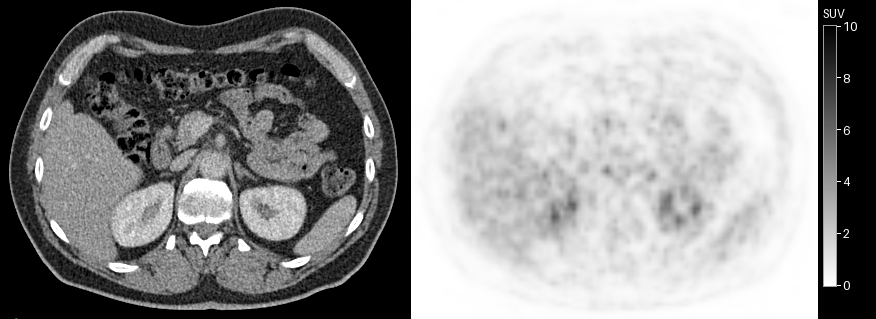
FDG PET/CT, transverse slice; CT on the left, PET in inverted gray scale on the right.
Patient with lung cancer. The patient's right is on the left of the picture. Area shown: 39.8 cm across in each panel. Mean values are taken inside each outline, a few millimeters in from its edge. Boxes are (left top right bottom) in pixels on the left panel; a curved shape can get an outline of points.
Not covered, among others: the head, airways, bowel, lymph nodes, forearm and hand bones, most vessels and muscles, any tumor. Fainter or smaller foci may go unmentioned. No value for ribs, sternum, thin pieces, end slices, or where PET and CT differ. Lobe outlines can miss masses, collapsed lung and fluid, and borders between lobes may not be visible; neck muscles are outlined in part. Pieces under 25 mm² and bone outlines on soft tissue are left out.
Abdomen.
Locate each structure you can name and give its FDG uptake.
| Structure | Location | Uptake |
|---|---|---|
| left adrenal gland | (235 165 254 179) | - |
| right adrenal gland | (161 172 170 175) | - |
| left kidney | (240 185 307 239) | SUVmean about 3.1 |
| right kidney | (111 182 174 245) | SUVmean about 3.1 |
| liver | (44 100 142 261) | SUVmean about 2.3 |
| pancreas | (175 111 205 147) | SUVmean about 1.9 |
| spleen | (294 196 356 255) | SUVmean about 2.1 |
| aorta | (200 152 227 176) | SUVmean about 2.1 |
| inferior vena cava | (169 152 190 170) | SUVmean about 2.1 |
| portal and splenic vein | (194 116 213 136) | - |
| left deep back muscles | (211 245 282 290) | SUVmean about 0.9 |
| right deep back muscles | (135 246 200 288) | SUVmean about 0.9 |
| vertebrae (parts of two levels) | (184 179 231 200) and (178 213 221 223) and (190 236 218 255) | - |
| right ribs | (41 108 51 128) and (35 157 42 179) and (51 220 67 241) and (166 236 174 248) and (109 263 136 272) | - |
| left ribs | (365 116 373 136) and (366 159 373 179) and (348 212 362 233) and (238 240 250 250) and (283 256 310 267) | - |
On PET there is increased uptake at (249 192 261 215), (264 215 272 225) and (280 202 289 216), in or next to the left kidney (highest among them: peak SUV 5.9 in this picture). Increased uptake in or close to the right kidney lies at (139 203 149 226) and (149 192 166 212); highest among them: peak SUV 6.4 in this picture.